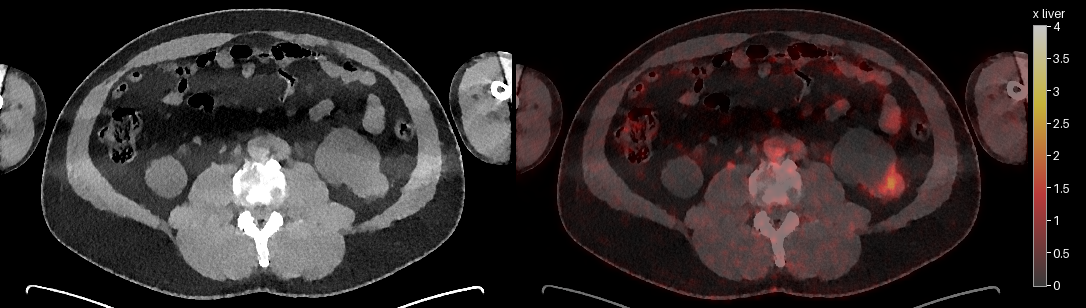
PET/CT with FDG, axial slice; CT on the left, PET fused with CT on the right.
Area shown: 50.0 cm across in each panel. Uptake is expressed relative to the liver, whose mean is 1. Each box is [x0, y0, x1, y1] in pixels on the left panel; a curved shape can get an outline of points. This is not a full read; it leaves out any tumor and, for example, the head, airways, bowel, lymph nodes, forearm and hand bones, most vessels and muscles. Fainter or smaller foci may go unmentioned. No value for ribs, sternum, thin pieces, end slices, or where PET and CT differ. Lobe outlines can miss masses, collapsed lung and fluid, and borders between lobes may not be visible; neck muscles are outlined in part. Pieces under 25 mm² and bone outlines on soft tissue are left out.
The slice passes through the abdomen.
[{"structure": "left kidney", "location": "[342, 134, 387, 196]"}, {"structure": "right kidney", "location": "[146, 158, 185, 194]"}, {"structure": "aorta", "location": "[250, 140, 266, 156]"}, {"structure": "IVC", "location": "[235, 142, 251, 156]"}, {"structure": "left paraspinal muscles", "location": "[271, 222, 340, 275]", "uptake": "about 0.2 x liver"}, {"structure": "right paraspinal muscles", "location": "[181, 225, 254, 277]", "uptake": "about 0.2 x liver"}, {"structure": "left psoas muscle", "location": "[288, 164, 325, 207]", "uptake": "about 0.3 x liver"}, {"structure": "right psoas muscle", "location": "[191, 165, 230, 212]", "uptake": "about 0.2 x liver"}, {"structure": "vertebrae (parts of two levels)", "location": "[232, 163, 287, 203] and [235, 210, 249, 231] and [270, 210, 283, 229] and [295, 213, 307, 222] and [244, 220, 278, 265]", "uptake": "about 0.4 x liver"}]
On PET there is increased uptake at [372, 179, 377, 187], in or next to the left kidney (up to 2.1 x liver).